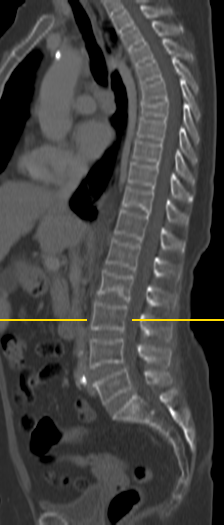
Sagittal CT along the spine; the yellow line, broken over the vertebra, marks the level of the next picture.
The slice is at L3.
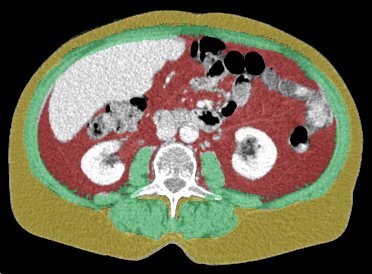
CT, axial slice, soft-tissue window, with three tissues tinted.
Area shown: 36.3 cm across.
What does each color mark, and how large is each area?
Red: visceral fat, 151 cm²
Yellow: subcutaneous fat, 191 cm²
Green: skeletal muscle, 136 cm²